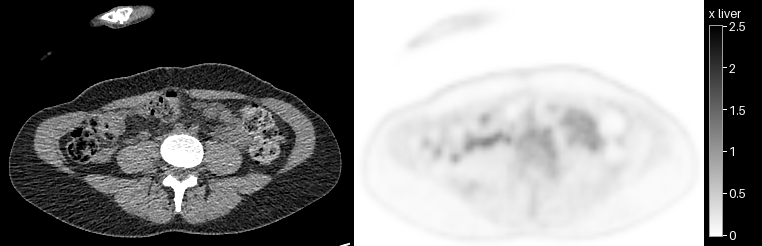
FDG PET/CT, transverse slice; CT on the left, PET in inverted gray scale on the right.
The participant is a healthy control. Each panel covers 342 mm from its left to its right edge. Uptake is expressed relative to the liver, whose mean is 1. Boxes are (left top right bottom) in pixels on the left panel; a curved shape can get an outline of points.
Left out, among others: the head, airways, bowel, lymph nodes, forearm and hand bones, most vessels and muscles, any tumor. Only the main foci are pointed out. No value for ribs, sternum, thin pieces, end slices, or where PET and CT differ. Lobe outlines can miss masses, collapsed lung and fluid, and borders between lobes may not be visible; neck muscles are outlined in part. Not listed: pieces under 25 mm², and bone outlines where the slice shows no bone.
Abdomen.
Anatomy and uptake:
- Left common iliac artery: (190 125 196 132)
- Right common iliac artery: (174 122 184 130)
- Left paraspinal muscles: (185 184 238 221); about 0.2 x liver
- Right paraspinal muscles: (116 182 172 220); about 0.2 x liver
- Left psoas muscle: (205 142 240 172); about 0.3 x liver
- Right psoas muscle: (119 141 158 172); about 0.3 x liver
- Vertebra: (161 134 203 167) and outline 167,176 179,182 191,176 195,177 195,183 183,190 180,210 176,210 174,201 176,191 170,184 164,183; about 0.7 x liver